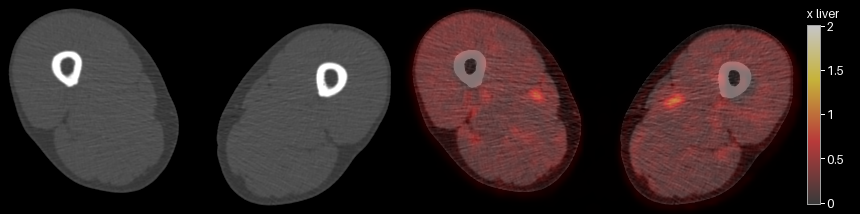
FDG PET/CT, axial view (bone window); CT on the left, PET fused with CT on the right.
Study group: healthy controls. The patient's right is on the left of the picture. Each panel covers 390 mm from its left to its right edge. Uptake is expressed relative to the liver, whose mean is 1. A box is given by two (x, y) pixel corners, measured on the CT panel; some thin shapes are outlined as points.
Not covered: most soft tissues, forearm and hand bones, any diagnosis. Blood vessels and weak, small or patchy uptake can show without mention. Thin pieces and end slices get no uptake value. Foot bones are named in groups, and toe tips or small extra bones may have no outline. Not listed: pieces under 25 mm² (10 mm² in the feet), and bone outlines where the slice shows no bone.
The slice passes through the thighs.
Left femur, (315, 61)-(347, 98), about 0.1 x liver. The right femur is at (51, 50)-(82, 87), about 0.1 x liver.